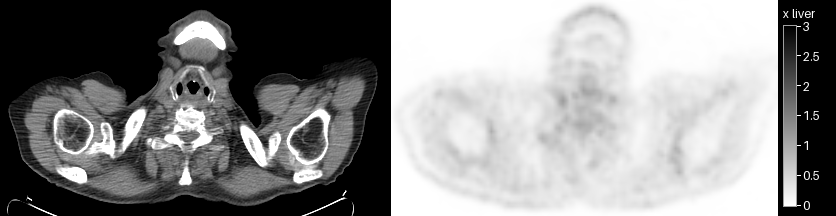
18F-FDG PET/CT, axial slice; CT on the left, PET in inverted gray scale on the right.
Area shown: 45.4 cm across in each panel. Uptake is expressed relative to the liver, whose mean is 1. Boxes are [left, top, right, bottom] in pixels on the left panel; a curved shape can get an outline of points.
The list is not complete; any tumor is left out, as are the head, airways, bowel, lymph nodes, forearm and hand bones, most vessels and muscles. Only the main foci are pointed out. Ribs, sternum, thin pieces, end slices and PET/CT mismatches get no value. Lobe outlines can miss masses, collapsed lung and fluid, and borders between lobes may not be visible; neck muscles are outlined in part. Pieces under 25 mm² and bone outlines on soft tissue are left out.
Level of the lower cervical spine.
The left deep back muscles (part) are at [193, 148, 214, 175], mean uptake 0.5 times the liver's. The right deep back muscles (part) are at [157, 148, 179, 174], mean uptake 0.4 times the liver's. The left clavicle is at [243, 129, 271, 166]. Right clavicle: outline 138,111 142,112 143,117 135,135 122,151 117,152 129,120. Left humerus, [287, 109, 329, 165], mean uptake 0.2 times the liver's. Right humerus, [54, 109, 93, 155], mean uptake 0.2 times the liver's. The left scapula is at [294, 165, 320, 182] and [266, 134, 279, 159] and [284, 157, 294, 164], mean uptake 0.4 times the liver's. Right scapula [82, 124, 115, 156] and [59, 167, 86, 182]: mean uptake 0.5 times the liver's. The vertebrae (parts of three levels) are at [176, 108, 203, 118] and outline 176,116 192,124 203,118 203,127 206,130 220,128 222,131 214,134 210,141 193,148 192,142 200,136 197,130 174,131 172,128 163,128 173,122 and [152, 135, 178, 149] and [170, 140, 182, 146] and [179, 162, 190, 184].